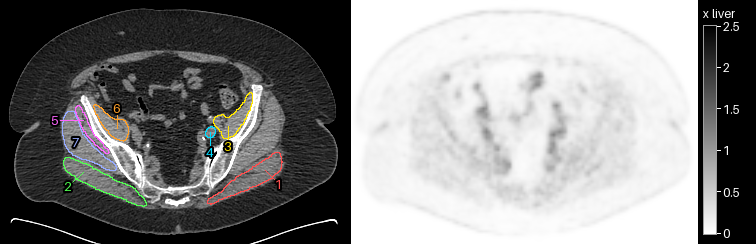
FDG PET/CT, axial slice; left: CT; right: PET, darker meaning more uptake.
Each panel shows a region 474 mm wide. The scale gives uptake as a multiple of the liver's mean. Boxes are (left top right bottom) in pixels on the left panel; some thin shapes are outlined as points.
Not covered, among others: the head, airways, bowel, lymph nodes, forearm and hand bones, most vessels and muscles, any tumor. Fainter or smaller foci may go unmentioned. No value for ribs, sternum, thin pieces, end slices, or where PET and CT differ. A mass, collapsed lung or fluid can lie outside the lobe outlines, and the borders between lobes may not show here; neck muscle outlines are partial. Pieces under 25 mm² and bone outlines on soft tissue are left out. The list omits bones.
Pelvic level.
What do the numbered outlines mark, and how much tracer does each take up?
1: left gluteus maximus, mean uptake 0.3 times the liver's
2: right gluteus maximus, mean uptake 0.3 times the liver's
3: left iliopsoas, mean uptake 0.2 times the liver's
4: left iliac vein
5: right gluteus minimus, mean uptake 0.3 times the liver's
6: right iliopsoas, mean uptake 0.2 times the liver's
7: right gluteus medius, mean uptake 0.3 times the liver's
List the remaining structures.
Left iliac artery: (207 116 213 122)
Right iliac artery: (131 124 136 129)
Right iliac vein: (132 130 142 141)
Left gluteus medius: (235 100 282 168); mean uptake 0.3 times the liver's
Left gluteus minimus: outline 262,95 266,96 266,105 264,106 260,122 245,139 256,122